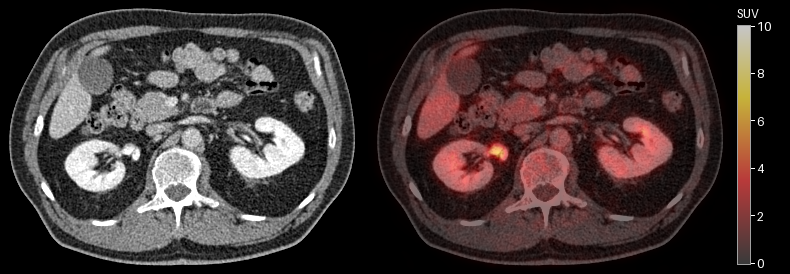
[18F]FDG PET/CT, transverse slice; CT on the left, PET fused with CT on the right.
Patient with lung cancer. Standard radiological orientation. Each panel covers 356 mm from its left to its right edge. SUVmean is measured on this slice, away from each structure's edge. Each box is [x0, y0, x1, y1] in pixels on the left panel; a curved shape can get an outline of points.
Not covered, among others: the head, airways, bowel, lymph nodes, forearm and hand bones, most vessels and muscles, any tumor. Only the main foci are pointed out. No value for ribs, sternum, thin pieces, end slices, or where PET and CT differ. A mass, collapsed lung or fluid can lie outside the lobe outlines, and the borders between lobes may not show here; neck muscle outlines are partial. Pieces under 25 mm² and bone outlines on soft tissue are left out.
The slice passes through the abdomen.
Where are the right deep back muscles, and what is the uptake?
At [84, 212, 172, 247]; SUVmean about 0.7.
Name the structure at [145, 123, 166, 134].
Inferior vena cava.
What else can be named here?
Left kidney: [230, 117, 304, 177]; SUVmean about 2.7, similar to the liver
Pancreas: [135, 92, 177, 120]; SUVmean about 2.0, below the liver
Gallbladder: [78, 57, 112, 93]; SUVmean about 1.1, below the liver
Liver: [48, 74, 90, 137] and [93, 46, 107, 56]; SUVmean about 2.4
Left deep back muscles: [184, 208, 268, 242]; SUVmean about 0.7
Right psoas: [145, 181, 151, 191]
Left ribs: [330, 128, 334, 147] and [299, 192, 314, 207] and [242, 215, 264, 219]
Aorta: [182, 128, 201, 147]; SUVmean about 1.8, below the liver
Right ribs: [35, 115, 41, 133] and [41, 181, 52, 199] and [93, 220, 112, 225]
Vertebra: outline 173,148 191,152 198,158 200,173 195,180 195,191 202,197 217,201 214,207 203,200 198,201 200,204 192,200 191,204 182,205 178,225 171,205 138,211 158,191 152,171 156,158; SUVmean about 2.1
Right kidney: [65, 140, 124, 191]; SUVmean about 2.7, similar to the liver
On PET there is increased uptake at [273, 128, 279, 135], in or next to the left kidney (peak SUV 4.6 in this picture). Increased uptake in or close to the right kidney lies at [120, 145, 136, 158]; peak SUV 6.3 in this picture.